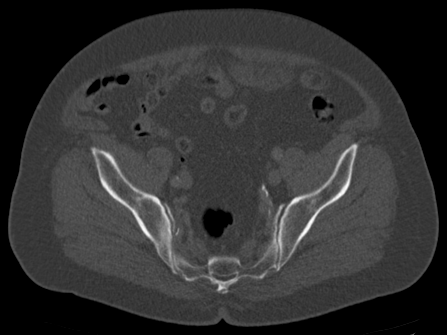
CT, axial slice, bone window.
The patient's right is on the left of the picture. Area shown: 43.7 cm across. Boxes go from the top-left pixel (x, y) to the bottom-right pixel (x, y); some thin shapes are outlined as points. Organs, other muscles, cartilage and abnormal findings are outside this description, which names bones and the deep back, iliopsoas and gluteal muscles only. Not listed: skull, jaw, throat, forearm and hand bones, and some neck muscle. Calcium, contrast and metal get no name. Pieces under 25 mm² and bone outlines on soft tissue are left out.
Pelvic level.
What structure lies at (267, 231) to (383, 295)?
Left gluteus maximus.
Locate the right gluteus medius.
At (53, 160) to (136, 236).
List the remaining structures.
Right iliopsoas muscle: (93, 136) to (170, 190)
Right gluteus maximus: (59, 227) to (184, 295)
Left gluteus minimus: outline (362, 150) (375, 153) (378, 161) (360, 195) (346, 206) (322, 215) (322, 211) (343, 196) (350, 186) (354, 159)
Left iliopsoas muscle: (279, 133) to (350, 192)
Sacrum: outline (279, 210) (276, 267) (271, 267) (263, 278) (240, 276) (227, 287) (227, 292) (222, 293) (209, 278) (199, 276) (188, 281) (171, 267) (173, 254) (183, 257) (193, 267) (204, 267) (214, 256) (236, 257) (242, 267) (253, 267) (273, 239) (271, 227) and (168, 211) to (175, 230)
Right iliac bone: outline (93, 147) (112, 154) (119, 169) (134, 185) (158, 197) (170, 222) (170, 259) (164, 261) (131, 211) (100, 182) (91, 152)
Right gluteus minimus: outline (76, 153) (89, 157) (98, 181) (129, 211) (130, 218) (114, 212) (88, 192) (74, 164)
Left gluteus medius: (314, 157) to (392, 238)
Left iliac bone: outline (353, 143) (358, 147) (349, 186) (318, 213) (286, 263) (277, 269) (277, 234) (285, 207) (294, 197) (323, 182) (333, 170) (337, 157)